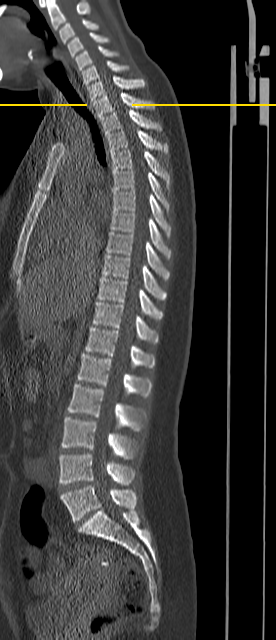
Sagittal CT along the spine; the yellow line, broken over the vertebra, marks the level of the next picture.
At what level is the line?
The line crosses the T1 vertebral body.
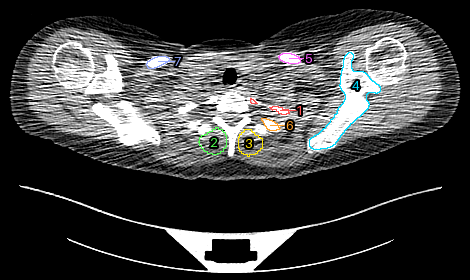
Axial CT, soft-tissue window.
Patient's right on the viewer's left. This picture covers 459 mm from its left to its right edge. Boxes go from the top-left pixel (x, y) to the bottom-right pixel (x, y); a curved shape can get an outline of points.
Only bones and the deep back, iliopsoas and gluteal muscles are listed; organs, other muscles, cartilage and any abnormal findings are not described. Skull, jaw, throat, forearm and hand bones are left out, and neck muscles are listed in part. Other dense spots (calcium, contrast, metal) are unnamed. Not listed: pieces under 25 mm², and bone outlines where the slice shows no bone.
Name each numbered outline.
1: left rib 1
2: right paraspinal muscles
3: left paraspinal muscles
4: left scapula
5: left clavicle
6: left rib 2
7: right clavicle
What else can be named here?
T1: (216, 92) to (246, 113) and outline (213, 118) (222, 120) (230, 127) (249, 118) (249, 122) (235, 135) (234, 151) (231, 156) (229, 154) (229, 135)
Part of T2: (199, 124) to (209, 133) and (255, 124) to (265, 133)
Right rib 1: (179, 104) to (195, 113) and (208, 96) to (215, 102)
Right rib 2: (190, 120) to (202, 128)
Left humerus: (365, 37) to (406, 85)
Right humerus: (53, 42) to (94, 89)
Right scapula: outline (106, 54) (116, 61) (122, 83) (112, 98) (113, 102) (125, 103) (131, 109) (125, 114) (127, 117) (147, 121) (157, 133) (155, 142) (123, 142) (92, 110) (98, 96) (84, 94) (82, 90) (95, 74) (107, 69)